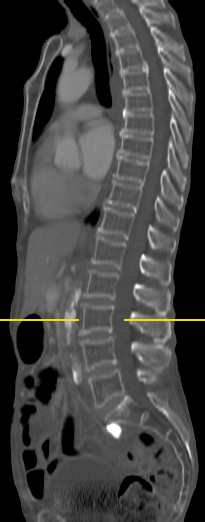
Sagittal CT along the spine; the yellow line, broken over the vertebra, marks the level of the next picture.
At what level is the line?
The line crosses the L3 vertebral body.
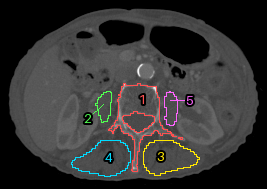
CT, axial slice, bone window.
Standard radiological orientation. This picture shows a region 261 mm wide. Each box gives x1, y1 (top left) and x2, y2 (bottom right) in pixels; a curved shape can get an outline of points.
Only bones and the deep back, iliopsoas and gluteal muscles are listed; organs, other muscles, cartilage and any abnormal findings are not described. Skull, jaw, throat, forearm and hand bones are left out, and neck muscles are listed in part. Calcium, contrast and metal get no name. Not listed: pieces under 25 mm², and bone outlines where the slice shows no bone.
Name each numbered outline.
1: L3 vertebra
2: right psoas
3: left deep back muscles
4: right deep back muscles
5: left psoas